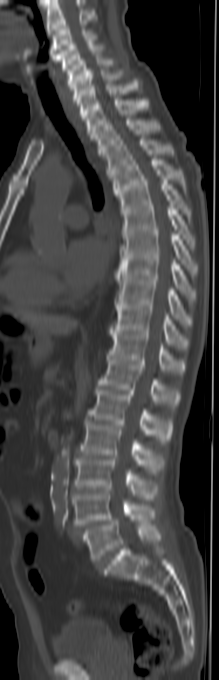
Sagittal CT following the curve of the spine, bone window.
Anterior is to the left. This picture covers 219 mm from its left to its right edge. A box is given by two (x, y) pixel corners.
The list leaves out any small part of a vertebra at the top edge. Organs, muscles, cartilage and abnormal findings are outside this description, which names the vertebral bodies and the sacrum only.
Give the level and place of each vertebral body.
[{"structure": "C2", "location": "(47, 0)-(66, 34) (only partly shown)"}, {"structure": "C3", "location": "(53, 30)-(70, 49)"}, {"structure": "C4", "location": "(62, 48)-(79, 64)"}, {"structure": "C5", "location": "(71, 63)-(86, 79)"}, {"structure": "C6", "location": "(74, 75)-(92, 94)"}, {"structure": "C7", "location": "(79, 95)-(96, 111)"}, {"structure": "T1", "location": "(87, 110)-(106, 130)"}, {"structure": "T2", "location": "(94, 125)-(117, 149)"}, {"structure": "T3", "location": "(104, 145)-(129, 169)"}, {"structure": "T4", "location": "(114, 165)-(142, 189)"}, {"structure": "T5", "location": "(121, 185)-(150, 209)"}, {"structure": "T6", "location": "(124, 205)-(155, 229)"}, {"structure": "T7", "location": "(125, 230)-(158, 254)"}, {"structure": "T8", "location": "(123, 255)-(158, 279)"}, {"structure": "T9", "location": "(119, 280)-(155, 304)"}, {"structure": "T10", "location": "(118, 305)-(151, 329)"}, {"structure": "T11", "location": "(112, 335)-(145, 359)"}, {"structure": "T12", "location": "(107, 363)-(142, 389)"}, {"structure": "L1", "location": "(95, 390)-(129, 424)"}, {"structure": "L2", "location": "(84, 425)-(120, 454)"}, {"structure": "L3", "location": "(77, 460)-(114, 484)"}, {"structure": "L4", "location": "(73, 495)-(110, 524)"}, {"structure": "L5", "location": "(87, 523)-(121, 559)"}, {"structure": "sacrum and coccyx", "location": "(104, 545)-(193, 664)"}]